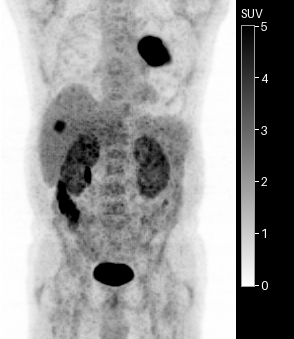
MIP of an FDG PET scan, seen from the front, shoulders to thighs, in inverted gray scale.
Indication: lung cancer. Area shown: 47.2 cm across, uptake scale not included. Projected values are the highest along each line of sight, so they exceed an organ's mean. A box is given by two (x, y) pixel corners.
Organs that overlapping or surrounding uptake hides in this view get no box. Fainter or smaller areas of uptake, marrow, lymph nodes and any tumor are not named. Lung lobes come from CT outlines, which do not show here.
Visible uptake, head to foot:
Liver: (37, 84)-(139, 198); around SUV 2.5 as projected
Spleen: (136, 110)-(191, 161); around SUV 2.4 as projected
Right kidney: (56, 130)-(102, 206); peak above the display maximum of SUV 5
Left kidney: (130, 133)-(176, 203); peak above the display maximum of SUV 5
Bladder: (92, 260)-(135, 287); peak above the display maximum of SUV 5
An area of increased uptake lies in the chest, left of the midline, covering (137, 35)-(172, 68); peak above the display maximum of SUV 5.
There is also increased uptake at (56, 179)-(80, 225), (53, 119)-(65, 134) and (75, 152)-(86, 164) on this projection (highest among them: peak above the display maximum of SUV 5).